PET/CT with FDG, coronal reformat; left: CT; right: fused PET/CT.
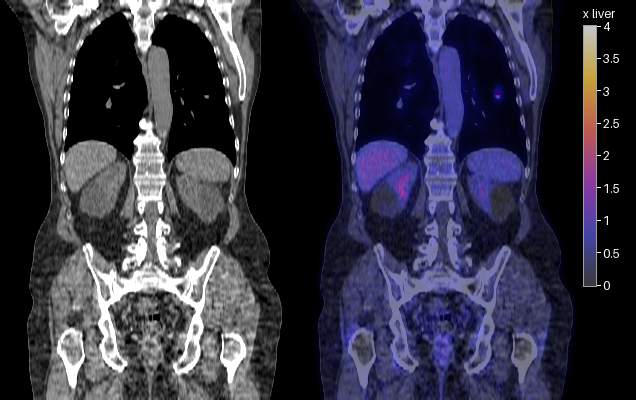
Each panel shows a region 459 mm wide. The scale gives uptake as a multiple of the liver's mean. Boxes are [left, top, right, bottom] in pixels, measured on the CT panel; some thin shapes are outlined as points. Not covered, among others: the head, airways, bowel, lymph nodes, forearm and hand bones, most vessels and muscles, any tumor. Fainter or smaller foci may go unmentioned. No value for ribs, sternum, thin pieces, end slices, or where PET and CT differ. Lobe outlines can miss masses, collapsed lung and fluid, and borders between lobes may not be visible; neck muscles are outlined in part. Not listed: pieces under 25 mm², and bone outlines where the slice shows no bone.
The plane lies in the back part of the trunk.
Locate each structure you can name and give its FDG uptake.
Left kidney [177, 175, 208, 215]: mean uptake 0.8 times the liver's. Right kidney, [81, 162, 125, 215], mean uptake 0.7 times the liver's. Liver [65, 141, 116, 193]: mean uptake on this slice 1.0 times the whole liver's mean. Left lower lobe, [168, 66, 235, 161], mean uptake 0.2 times the liver's. The right lower lobe is at [65, 59, 146, 155], mean uptake 0.2 times the liver's. Right middle lobe: [72, 81, 94, 93]. The left upper lobe is at [152, 16, 219, 74], mean uptake 0.2 times the liver's. Right upper lobe [74, 12, 135, 80]: mean uptake 0.2 times the liver's. The spleen is at [176, 147, 230, 180], mean uptake 0.8 times the liver's. The aorta is at [148, 47, 172, 136], mean uptake 0.8 times the liver's. The left gluteus medius is at [210, 253, 255, 330], mean uptake 0.3 times the liver's. Right gluteus medius, [52, 250, 88, 333], mean uptake 0.4 times the liver's. Left gluteus minimus: [210, 319, 213, 321]. Right gluteus minimus: [92, 297, 94, 302]. Left psoas at [167, 187, 175, 215]. Right psoas [122, 184, 133, 224]: mean uptake 0.4 times the liver's. Right iliacus: [97, 256, 107, 271]. Left ilium and ischium outline 212,247 218,247 219,255 214,268 208,275 208,280 205,284 203,308 200,309 200,318 203,325 198,341 200,352 192,368 189,368 188,371 183,371 182,374 176,374 173,362 183,355 187,334 196,311 195,306 185,302 184,299 190,286 191,269 197,272 198,269 203,268 206,256: mean uptake 0.4 times the liver's. Right ilium and ischium outline 86,244 91,247 95,268 99,269 103,275 109,275 112,272 112,293 115,294 117,299 109,303 107,311 115,334 115,346 118,355 126,362 122,371 111,368 103,358 100,349 102,334 98,322 101,318 101,309 97,296 97,284 83,252 83,247: mean uptake 0.5 times the liver's. Sacrum [113, 269, 190, 299]: mean uptake 0.5 times the liver's. The right clavicle is at [82, 0, 97, 8]. Left femur [220, 334, 245, 383]: mean uptake 0.1 times the liver's. Right femur, [57, 328, 83, 390], mean uptake 0.2 times the liver's. Left humerus [212, 0, 235, 8]: mean uptake 0.1 times the liver's. The right humerus is at [46, 0, 72, 21], mean uptake 0.2 times the liver's. The left scapula is at outline 206,0 211,0 213,5 219,6 220,9 230,9 230,40 232,44 235,44 244,66 245,86 243,99 239,99 239,72 236,68 234,56 217,19 212,15 209,6 206,5 and [193, 0, 203, 5], mean uptake 0.4 times the liver's. Right scapula, [55, 3, 91, 33], mean uptake 0.5 times the liver's. The vertebrae (parts of 12 levels) are at [120, 0, 140, 8] and [149, 0, 168, 11] and [132, 9, 153, 30] and [136, 31, 151, 43] and [139, 44, 148, 49] and [141, 125, 156, 140] and [135, 141, 161, 155] and [134, 159, 164, 177] and [135, 181, 164, 199] and [138, 203, 144, 211] and [157, 203, 162, 211] and [156, 219, 170, 233] and [134, 222, 146, 233] and [128, 237, 145, 252] and [157, 237, 178, 252] and [123, 253, 142, 268] and [160, 253, 179, 268] and [139, 262, 159, 274], mean uptake 0.7 times the liver's. The right ribs are at [125, 12, 129, 18] and [91, 22, 99, 27] and [77, 41, 82, 49] and [70, 59, 74, 68] and [67, 75, 72, 83] and [64, 94, 69, 102] and [64, 109, 68, 118] and [63, 128, 66, 140] and [61, 153, 63, 165] and [61, 184, 64, 190]. The left ribs are at [160, 12, 164, 18] and [187, 12, 197, 21] and [206, 31, 211, 40] and [214, 47, 219, 55] and [218, 62, 222, 68] and [223, 78, 228, 86] and [225, 97, 230, 105] and [230, 116, 233, 127] and [235, 137, 238, 149] and [234, 169, 238, 177] and [229, 194, 233, 202].